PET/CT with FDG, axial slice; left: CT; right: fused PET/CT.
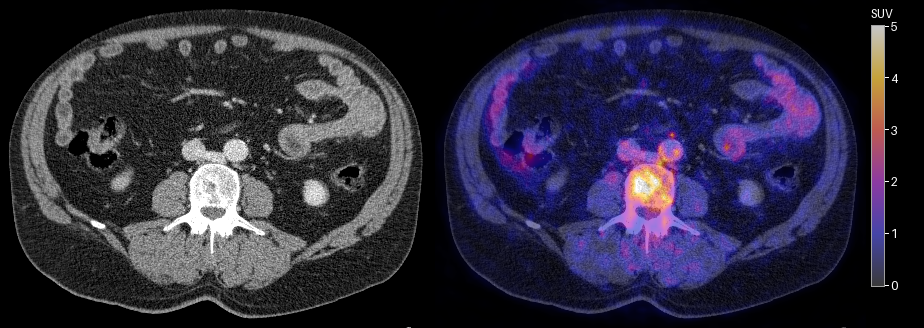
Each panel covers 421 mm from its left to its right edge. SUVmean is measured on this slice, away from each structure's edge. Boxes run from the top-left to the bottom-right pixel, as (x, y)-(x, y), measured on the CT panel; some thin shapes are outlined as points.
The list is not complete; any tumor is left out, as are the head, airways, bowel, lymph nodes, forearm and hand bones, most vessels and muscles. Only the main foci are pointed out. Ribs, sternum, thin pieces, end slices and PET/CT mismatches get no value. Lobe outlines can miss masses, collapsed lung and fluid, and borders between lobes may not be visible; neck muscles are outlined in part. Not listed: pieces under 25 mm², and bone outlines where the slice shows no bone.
The slice passes through the abdomen.
Left kidney: (302, 180)-(328, 205). The right kidney is at (112, 171)-(132, 190). Aorta, (224, 139)-(248, 161), SUVmean about 1.9. The inferior vena cava is at (182, 139)-(204, 159), SUVmean about 1.8. Left deep back muscles (218, 233)-(286, 285): SUVmean about 1.0. The right deep back muscles are at (132, 229)-(206, 281), SUVmean about 0.8. Left psoas, (242, 176)-(271, 218), SUVmean about 1.0. Right psoas, (155, 173)-(186, 213), SUVmean about 1.1. Vertebrae (parts of two levels), outline (208, 164) (224, 165) (236, 173) (239, 185) (236, 214) (261, 230) (262, 235) (242, 226) (234, 226) (232, 233) (226, 233) (225, 224) (220, 221) (215, 225) (211, 246) (211, 227) (204, 220) (199, 222) (195, 233) (191, 233) (186, 221) (163, 229) (190, 212) (191, 178) (200, 167) and (199, 222)-(205, 232) and (216, 224)-(224, 235), SUVmean about 2.8 away from the focus. The right rib is at (92, 220)-(103, 227).
There is a focus of increased uptake in the spine (peak over SUV 5, where the scale ends), at (198, 171)-(225, 197).